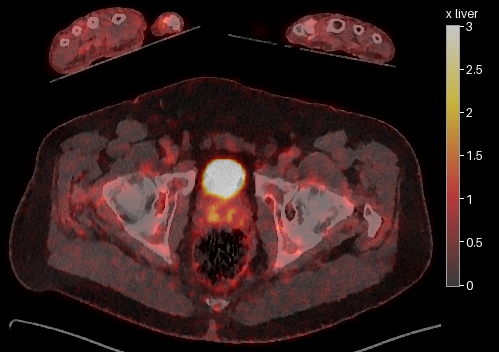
PET/CT with FDG, axial slice; fused image.
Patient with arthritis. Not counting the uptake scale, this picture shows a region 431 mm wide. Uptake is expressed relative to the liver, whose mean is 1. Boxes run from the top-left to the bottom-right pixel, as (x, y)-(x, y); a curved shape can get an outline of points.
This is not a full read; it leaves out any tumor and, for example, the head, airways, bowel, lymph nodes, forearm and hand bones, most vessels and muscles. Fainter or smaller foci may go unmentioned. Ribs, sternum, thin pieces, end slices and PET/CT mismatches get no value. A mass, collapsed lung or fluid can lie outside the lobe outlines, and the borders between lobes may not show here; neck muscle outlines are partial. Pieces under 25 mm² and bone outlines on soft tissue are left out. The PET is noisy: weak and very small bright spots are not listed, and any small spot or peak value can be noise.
Pelvis.
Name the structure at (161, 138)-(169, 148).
Right femoral artery.
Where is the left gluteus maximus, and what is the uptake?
Outline (384, 242) (392, 242) (394, 247) (391, 261) (388, 269) (369, 283) (255, 323) (248, 323) (239, 314) (242, 304) (278, 279) (318, 269) (345, 256) (375, 249); about 0.2 x liver.
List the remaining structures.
Right gluteus medius: (58, 165)-(78, 226); about 0.4 x liver
Left femoral vein: (278, 153)-(291, 169)
Right iliopsoas muscle: (127, 142)-(158, 164); about 0.2 x liver
Right gluteus minimus: (78, 192)-(87, 214)
Left acetabulum, superior pubic ramus and ischium: outline (256, 172) (272, 180) (296, 184) (298, 191) (285, 204) (285, 217) (321, 237) (316, 245) (281, 268) (276, 268) (279, 238) (274, 206) (270, 199) (262, 199) (256, 193); about 0.6 x liver
Coccyx or lowest sacrum: (206, 298)-(227, 309)
Left femoral artery: (290, 147)-(300, 157)
Right acetabulum, superior pubic ramus and ischium: outline (191, 169) (195, 171) (195, 183) (189, 193) (176, 201) (167, 234) (167, 262) (128, 234) (125, 226) (141, 223) (163, 210) (165, 195) (154, 183) (156, 175) (181, 174); about 0.5 x liver
Bladder: (206, 160)-(242, 196); peak above the display maximum of 3 x liver
Left femur: (292, 183)-(359, 236) and (362, 203)-(382, 237); about 0.2 x liver
Right gluteus maximus: (51, 230)-(191, 314); about 0.2 x liver
Right femur: (100, 172)-(158, 225); about 0.2 x liver
Left iliopsoas muscle: (298, 152)-(346, 186); about 0.3 x liver
Right femoral vein: (167, 145)-(178, 161)